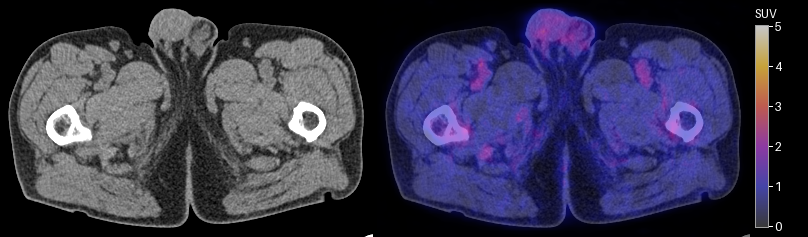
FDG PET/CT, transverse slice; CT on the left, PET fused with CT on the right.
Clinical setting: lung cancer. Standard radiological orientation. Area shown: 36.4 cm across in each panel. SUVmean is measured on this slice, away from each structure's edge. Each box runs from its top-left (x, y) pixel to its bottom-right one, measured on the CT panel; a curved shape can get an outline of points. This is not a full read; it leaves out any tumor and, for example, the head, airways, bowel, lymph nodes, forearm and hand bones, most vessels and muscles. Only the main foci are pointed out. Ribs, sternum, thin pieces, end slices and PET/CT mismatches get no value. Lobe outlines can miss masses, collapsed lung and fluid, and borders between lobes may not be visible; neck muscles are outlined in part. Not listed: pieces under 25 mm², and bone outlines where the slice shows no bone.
Level of the upper thighs, below the pelvic bones.
The left gluteus maximus is at (231, 152) to (339, 208), SUVmean 0.8. The right gluteus maximus is at (41, 156) to (154, 212), SUVmean 0.8. Left femur (288, 101) to (325, 141): SUVmean 1.2. The right femur is at (46, 105) to (91, 145), SUVmean 1.3.